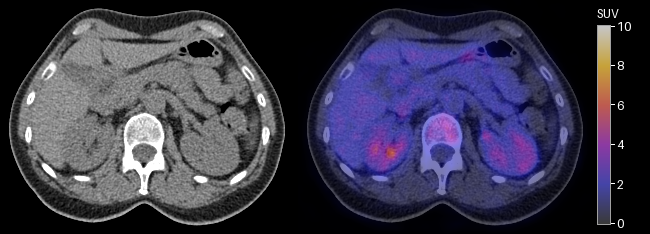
FDG PET/CT, axial view; left: CT; right: fused PET/CT.
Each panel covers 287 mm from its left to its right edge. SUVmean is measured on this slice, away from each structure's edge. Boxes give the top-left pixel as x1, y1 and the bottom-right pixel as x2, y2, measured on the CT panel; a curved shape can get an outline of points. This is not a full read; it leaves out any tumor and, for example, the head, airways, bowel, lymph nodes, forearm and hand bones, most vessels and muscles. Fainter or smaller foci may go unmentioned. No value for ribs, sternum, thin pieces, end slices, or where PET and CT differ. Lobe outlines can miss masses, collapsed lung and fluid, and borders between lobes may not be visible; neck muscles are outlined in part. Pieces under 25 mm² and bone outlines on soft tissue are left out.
The slice passes through the abdomen.
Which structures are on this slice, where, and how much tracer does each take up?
| Structure | Location | Uptake |
|---|---|---|
| gallbladder | x1=62 y1=63 x2=95 y2=91 | mean SUV 1.7, below the liver |
| left kidney | x1=181 y1=120 x2=238 y2=174 | mean SUV 2.8, above the liver |
| right kidney | x1=62 y1=116 x2=112 y2=169 | mean SUV 3.4, above the liver |
| liver | outline 88,35 96,35 101,41 130,44 187,42 172,52 130,68 116,68 103,52 103,66 98,71 90,65 62,63 61,69 71,81 92,92 83,117 71,123 64,132 61,143 64,162 61,168 57,168 37,151 31,122 33,104 67,50 | mean SUV 2.1 |
| pancreas | outline 156,64 178,64 189,76 193,91 204,103 212,104 216,117 191,108 175,88 158,79 147,80 138,91 122,92 114,97 111,92 121,76 | mean SUV 1.9, similar to the liver |
| stomach with its contents | x1=173 y1=40 x2=220 y2=65 | mean SUV 1.2, below the liver |
| aorta | x1=144 y1=90 x2=166 y2=112 | mean SUV 1.8, similar to the liver |
| IVC | x1=114 y1=93 x2=135 y2=106 | - |
| left paraspinal muscles | x1=151 y1=167 x2=210 y2=205 | mean SUV 0.7 |
| right paraspinal muscles | x1=74 y1=172 x2=138 y2=200 | mean SUV 0.8 |
| left psoas muscle | x1=167 y1=129 x2=175 y2=151 | - |
| right psoas muscle | x1=111 y1=130 x2=120 y2=152 | - |
| vertebrae (parts of two levels) | x1=122 y1=113 x2=164 y2=172 and outline 131,160 140,164 142,169 150,161 155,160 158,163 158,168 151,169 147,177 146,192 141,192 141,175 135,168 128,166 | mean SUV 3.3 |
| right ribs | x1=42 y1=64 x2=55 y2=77 and x1=27 y1=92 x2=33 y2=103 and x1=25 y1=127 x2=30 y2=142 and x1=42 y1=163 x2=55 y2=176 and x1=74 y1=175 x2=89 y2=180 | - |
| left ribs | x1=242 y1=66 x2=253 y2=79 and x1=258 y1=93 x2=264 y2=105 and x1=262 y1=127 x2=269 y2=143 and x1=231 y1=170 x2=246 y2=183 and x1=194 y1=177 x2=206 y2=182 | - |
Increased uptake in or close to the right kidney lies at x1=73 y1=143 x2=81 y2=154 and x1=87 y1=144 x2=103 y2=159; brightest of these: SUV up to 6.1 here.